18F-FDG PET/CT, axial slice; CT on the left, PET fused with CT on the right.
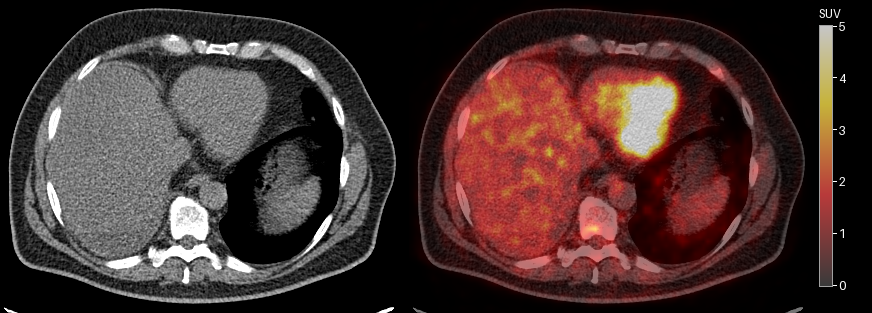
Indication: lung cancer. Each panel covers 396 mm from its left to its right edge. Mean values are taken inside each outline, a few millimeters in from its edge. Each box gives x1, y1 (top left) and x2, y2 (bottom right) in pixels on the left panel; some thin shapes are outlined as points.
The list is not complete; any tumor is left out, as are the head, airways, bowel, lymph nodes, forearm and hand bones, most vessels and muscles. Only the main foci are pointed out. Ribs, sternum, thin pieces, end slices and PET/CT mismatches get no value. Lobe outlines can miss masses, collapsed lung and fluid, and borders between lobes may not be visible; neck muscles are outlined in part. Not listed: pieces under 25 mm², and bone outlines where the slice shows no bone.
Lower chest and upper abdomen.
Outlined structures:
Liver: x1=47 y1=62 x2=174 y2=234; SUVmean 1.8
Left lower lobe: x1=220 y1=124 x2=342 y2=263; SUVmean 0.6
Left upper lobe: x1=301 y1=90 x2=333 y2=123
Spleen: x1=271 y1=184 x2=314 y2=226
Stomach: x1=264 y1=150 x2=299 y2=203
Myocardium: x1=203 y1=75 x2=270 y2=158; SUVmean 4.6
Left ventricle: x1=229 y1=81 x2=260 y2=132; above SUV 5, the top of the scale
Right ventricle: x1=171 y1=67 x2=245 y2=127; SUVmean 2.3
Aorta: x1=198 y1=181 x2=226 y2=209; SUVmean 1.1
Inferior vena cava: x1=167 y1=138 x2=190 y2=169; SUVmean 1.4
Left deep back muscles: x1=192 y1=259 x2=242 y2=283; SUVmean 0.8
Right deep back muscles: x1=132 y1=259 x2=182 y2=280; SUVmean 0.9
Sternum: x1=204 y1=48 x2=220 y2=52
Vertebrae (parts of two levels): x1=171 y1=198 x2=206 y2=240 and x1=152 y1=245 x2=220 y2=267 and x1=183 y1=267 x2=188 y2=281; SUVmean 1.5
Right ribs: x1=78 y1=59 x2=97 y2=78 and x1=49 y1=108 x2=59 y2=138 and x1=47 y1=184 x2=63 y2=226 and x1=149 y1=250 x2=154 y2=256 and x1=109 y1=256 x2=142 y2=267
Left ribs: x1=301 y1=68 x2=313 y2=77 and x1=334 y1=99 x2=343 y2=126 and x1=340 y1=158 x2=347 y2=186 and x1=301 y1=216 x2=330 y2=255 and x1=226 y1=256 x2=250 y2=271